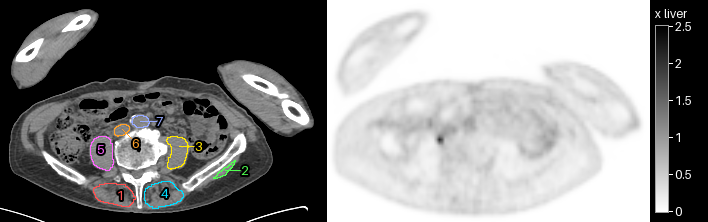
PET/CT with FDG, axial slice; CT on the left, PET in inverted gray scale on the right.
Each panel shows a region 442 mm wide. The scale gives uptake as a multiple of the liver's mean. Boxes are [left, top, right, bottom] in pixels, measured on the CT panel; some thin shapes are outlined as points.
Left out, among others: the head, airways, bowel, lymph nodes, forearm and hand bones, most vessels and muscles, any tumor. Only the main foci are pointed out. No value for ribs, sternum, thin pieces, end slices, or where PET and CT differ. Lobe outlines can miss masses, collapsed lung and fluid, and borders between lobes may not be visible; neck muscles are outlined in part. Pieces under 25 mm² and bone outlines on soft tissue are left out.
Lower abdomen, at the iliac crests.
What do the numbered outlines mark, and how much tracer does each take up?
1: right deep back muscles, mean uptake 0.3 times the liver's
2: left gluteus medius
3: left psoas, mean uptake 0.2 times the liver's
4: left deep back muscles, mean uptake 0.3 times the liver's
5: right psoas, mean uptake 0.2 times the liver's
6: inferior vena cava, mean uptake 0.9 times the liver's
7: aorta, mean uptake 0.8 times the liver's
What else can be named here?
Left ilium: outline 239,134 242,134 245,139 243,151 236,154 228,163 202,180 193,189 187,190 183,184 225,154; mean uptake 0.3 times the liver's
Right ilium: outline 42,152 79,173 85,181 80,183 59,174 48,163; mean uptake 0.3 times the liver's
Vertebra: [116, 133, 159, 169] and outline 148,172 151,172 152,176 150,180 142,184 141,205 139,208 136,187 131,182 126,181 124,175 129,175 137,180 and [154, 172, 158, 176] and [114, 176, 119, 181]; mean uptake 0.4 times the liver's